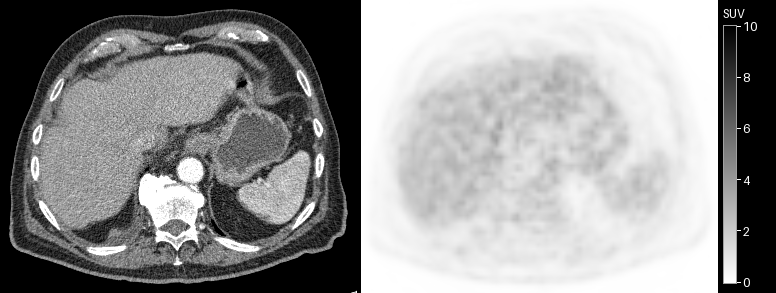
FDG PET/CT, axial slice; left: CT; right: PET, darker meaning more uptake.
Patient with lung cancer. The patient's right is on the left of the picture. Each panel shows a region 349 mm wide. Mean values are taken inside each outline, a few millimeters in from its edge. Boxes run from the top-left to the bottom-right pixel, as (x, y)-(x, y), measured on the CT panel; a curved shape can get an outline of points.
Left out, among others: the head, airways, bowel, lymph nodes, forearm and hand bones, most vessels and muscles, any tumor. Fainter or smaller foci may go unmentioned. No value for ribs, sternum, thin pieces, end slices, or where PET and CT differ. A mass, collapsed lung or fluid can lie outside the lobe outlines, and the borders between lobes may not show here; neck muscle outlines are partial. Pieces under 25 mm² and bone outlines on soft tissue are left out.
Abdomen.
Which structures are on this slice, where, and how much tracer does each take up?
Liver, (40, 53)-(243, 227), SUVmean about 2.3. The spleen is at (237, 151)-(309, 223), SUVmean about 1.8, below the liver. Stomach, (208, 73)-(290, 186), SUVmean about 1.7, below the liver. Aorta, (177, 158)-(203, 183), SUVmean about 2.3, similar to the liver. The inferior vena cava is at (134, 131)-(156, 150), SUVmean about 1.5, below the liver. The left deep back muscles are at (184, 242)-(238, 264), SUVmean about 1.0. Right deep back muscles, (116, 242)-(172, 264), SUVmean about 0.9. The vertebrae (parts of two levels) are at (144, 176)-(203, 249) and (174, 258)-(181, 264), SUVmean about 1.6. Right ribs: (50, 79)-(63, 100) and (33, 125)-(41, 143) and (31, 158)-(38, 180) and (40, 202)-(59, 229) and (88, 245)-(126, 254). The left ribs are at (298, 71)-(310, 95) and (313, 119)-(321, 137) and (316, 154)-(323, 177) and (293, 204)-(313, 229) and (214, 238)-(257, 250).